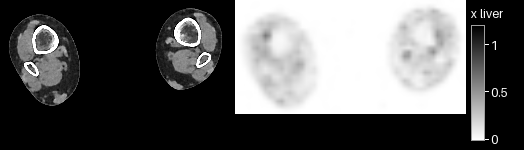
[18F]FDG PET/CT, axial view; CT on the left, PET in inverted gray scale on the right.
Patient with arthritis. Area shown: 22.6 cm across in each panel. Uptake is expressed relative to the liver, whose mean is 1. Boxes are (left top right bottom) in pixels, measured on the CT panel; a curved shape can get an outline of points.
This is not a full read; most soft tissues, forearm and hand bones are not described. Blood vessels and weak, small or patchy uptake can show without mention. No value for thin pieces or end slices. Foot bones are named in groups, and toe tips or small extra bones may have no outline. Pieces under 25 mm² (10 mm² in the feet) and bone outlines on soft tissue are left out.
The slice passes through the lower legs.
Left fibula at (197 52 210 67). Right fibula at (24 62 38 76). Left tibia (174 17 201 47): about 0.1 x liver. The right tibia is at (33 25 58 53), about 0.1 x liver.